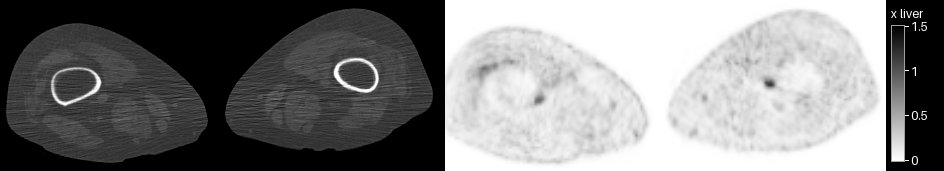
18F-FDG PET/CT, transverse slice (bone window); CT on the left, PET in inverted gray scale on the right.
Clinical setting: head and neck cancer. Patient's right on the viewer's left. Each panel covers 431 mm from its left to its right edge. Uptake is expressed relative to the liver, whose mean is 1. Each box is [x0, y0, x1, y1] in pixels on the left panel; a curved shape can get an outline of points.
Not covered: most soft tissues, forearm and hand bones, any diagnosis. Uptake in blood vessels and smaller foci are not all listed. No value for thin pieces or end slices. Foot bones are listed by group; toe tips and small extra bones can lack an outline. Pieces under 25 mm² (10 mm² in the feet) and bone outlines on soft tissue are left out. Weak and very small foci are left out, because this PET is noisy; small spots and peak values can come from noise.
Thighs.
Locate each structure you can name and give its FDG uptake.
Left femur, [333, 57, 378, 93], mean uptake 0.1 times the liver's. The right femur is at [50, 67, 101, 105], mean uptake 0.1 times the liver's.